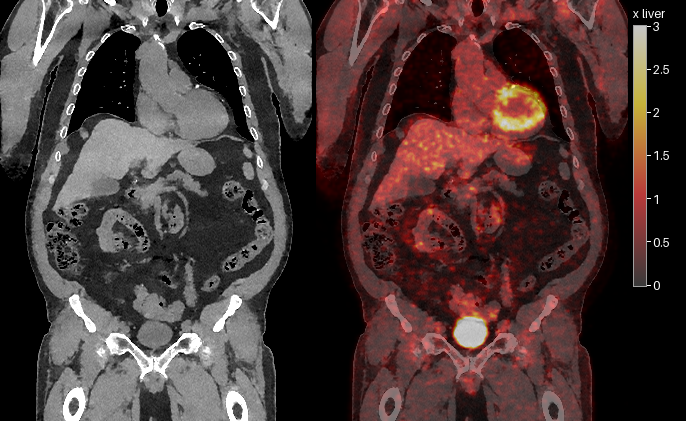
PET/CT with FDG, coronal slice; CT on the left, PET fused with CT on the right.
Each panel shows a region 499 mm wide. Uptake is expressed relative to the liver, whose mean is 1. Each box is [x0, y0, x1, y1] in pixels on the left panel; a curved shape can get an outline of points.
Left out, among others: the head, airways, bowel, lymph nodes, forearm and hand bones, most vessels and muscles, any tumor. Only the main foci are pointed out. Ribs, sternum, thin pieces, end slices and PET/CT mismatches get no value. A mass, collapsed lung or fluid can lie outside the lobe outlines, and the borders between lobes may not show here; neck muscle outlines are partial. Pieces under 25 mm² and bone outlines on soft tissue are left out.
The plane lies in the middle of the trunk.
Anatomy and uptake:
- Urinary bladder: [137, 321, 171, 346]; peak over 3 x liver, where the scale ends
- Gallbladder: [90, 176, 118, 195]; mean uptake 0.3 times the liver's
- Liver: [53, 119, 193, 208]; mean uptake on this slice 1.0 times the whole liver's mean
- Right middle lobe: [68, 90, 134, 131]; mean uptake 0.2 times the liver's
- Left upper lobe: outline 198,27 209,32 229,57 237,80 237,88 242,100 247,129 251,134 252,140 239,133 236,129 238,124 236,123 235,111 226,96 218,89 198,80 196,75 191,73 180,58 178,51 180,36 184,32; mean uptake 0.2 times the liver's
- Right upper lobe: [77, 31, 139, 96]; mean uptake 0.2 times the liver's
- Pancreas: outline 175,170 186,172 198,182 199,188 205,190 206,193 200,194 192,189 185,188 178,178 169,179 165,181 151,204 143,208 140,200 142,187 159,177 165,177; mean uptake 0.5 times the liver's
- Spleen: [243, 162, 254, 178]
- Stomach: [178, 146, 214, 174]; mean uptake 0.6 times the liver's
- Left thyroid lobe: [169, 4, 174, 13]
- Right thyroid lobe: [143, 0, 154, 13]
- Myocardium: outline 188,89 209,90 217,96 225,107 228,121 225,128 217,135 206,139 185,139 175,133 173,129 175,121 180,129 196,135 213,129 221,120 218,106 206,95 197,95 190,100 183,100 180,96 181,92; mean uptake 1.6 times the liver's
- Right atrium: [136, 94, 168, 133]; mean uptake 0.8 times the liver's
- Left ventricle: [171, 96, 220, 134]; mean uptake 1.7 times the liver's
- Aorta: [138, 44, 174, 106]; mean uptake 0.8 times the liver's
- Left iliac artery: [185, 320, 190, 323]
- Right iliac artery: [119, 321, 125, 326]
- Left iliac vein: [181, 321, 189, 330]
- Right iliac or femoral vein: [121, 325, 128, 333]
- Portal and splenic vein: [161, 186, 174, 189] and [131, 160, 139, 165]
- Main pulmonary artery: [169, 67, 189, 89]; mean uptake 0.8 times the liver's
- Left gluteus medius: [237, 319, 254, 339]
- Right gluteus medius: [51, 329, 60, 345]
- Left gluteus minimus: [227, 309, 240, 344]
- Right gluteus minimus: [69, 312, 79, 330]
- Left iliopsoas: [192, 295, 229, 341] and [214, 350, 228, 384]; mean uptake 0.3 times the liver's
- Right iliopsoas: [83, 301, 117, 335] and [82, 360, 96, 383]; mean uptake 0.3 times the liver's
- Left hip bone: outline 184,332 193,332 198,337 199,343 196,350 188,353 184,353 181,350 178,351 167,362 164,370 165,376 161,375 154,369 154,356 159,355 174,344; mean uptake 0.4 times the liver's
- Left ilium: outline 232,295 237,295 240,299 237,309 234,313 225,317 220,329 214,330 216,322 229,309; mean uptake 0.6 times the liver's
- Right hip bone: outline 112,332 125,335 135,346 151,357 151,369 140,376 142,373 141,367 128,350 122,353 110,351 105,341; mean uptake 0.5 times the liver's
- Right ilium: outline 74,294 78,295 82,313 92,321 94,330 91,331 87,328 83,317 75,313 70,305 69,297; mean uptake 0.5 times the liver's
- Left clavicle: [175, 14, 179, 23]
- Right clavicle: [105, 0, 115, 5] and [141, 16, 146, 24]
- Left femur: [226, 390, 248, 420] and [203, 347, 209, 354]; mean uptake 0.1 times the liver's
- Right femur: [63, 387, 84, 420] and [97, 347, 104, 355]; mean uptake 0.2 times the liver's
- Left humerus: [250, 0, 282, 28]; mean uptake 0.2 times the liver's
- Right humerus: outline 42,0 71,0 72,4 71,8 57,19 48,43 36,65 32,65 32,55 34,54 35,41 37,40 43,9; mean uptake 0.2 times the liver's
- Right scapula: [79, 0, 87, 1]
- Right ribs: [120, 25, 134, 33] and [100, 34, 109, 41] and [86, 51, 93, 59] and [77, 67, 85, 74] and [73, 84, 79, 94] and [66, 104, 73, 114] and [60, 126, 67, 136] and [55, 151, 59, 160]
- Left ribs: [190, 22, 203, 29] and [214, 34, 222, 41] and [228, 51, 235, 59] and [233, 67, 240, 75] and [239, 86, 245, 94] and [244, 106, 249, 116] and [250, 127, 257, 139] and [257, 155, 262, 166]